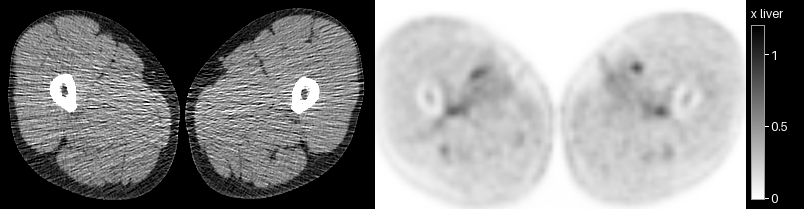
[18F]FDG PET/CT, transverse slice; CT on the left, PET in inverted gray scale on the right.
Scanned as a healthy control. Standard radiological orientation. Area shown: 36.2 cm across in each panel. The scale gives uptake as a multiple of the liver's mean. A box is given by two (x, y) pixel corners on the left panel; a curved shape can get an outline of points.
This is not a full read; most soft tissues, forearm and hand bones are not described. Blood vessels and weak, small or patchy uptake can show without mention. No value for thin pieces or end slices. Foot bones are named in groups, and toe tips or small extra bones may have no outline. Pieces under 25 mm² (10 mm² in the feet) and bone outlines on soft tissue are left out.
The slice passes through the thighs.
Left femur (291, 76)-(319, 113): mean uptake 0.2 times the liver's. Right femur, (49, 73)-(76, 112), mean uptake 0.3 times the liver's.